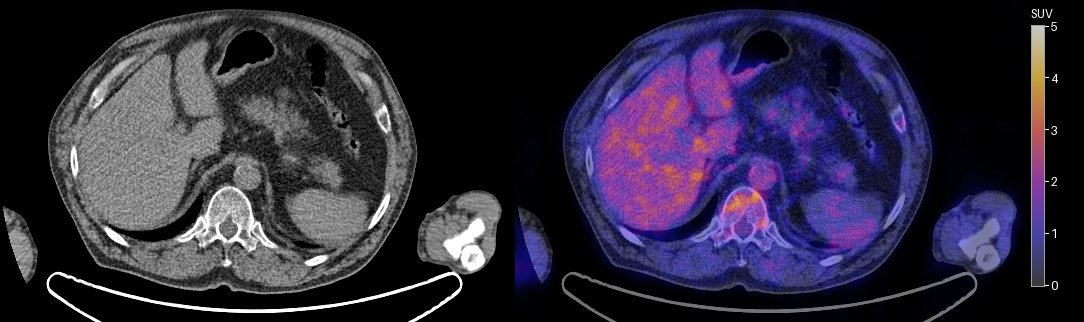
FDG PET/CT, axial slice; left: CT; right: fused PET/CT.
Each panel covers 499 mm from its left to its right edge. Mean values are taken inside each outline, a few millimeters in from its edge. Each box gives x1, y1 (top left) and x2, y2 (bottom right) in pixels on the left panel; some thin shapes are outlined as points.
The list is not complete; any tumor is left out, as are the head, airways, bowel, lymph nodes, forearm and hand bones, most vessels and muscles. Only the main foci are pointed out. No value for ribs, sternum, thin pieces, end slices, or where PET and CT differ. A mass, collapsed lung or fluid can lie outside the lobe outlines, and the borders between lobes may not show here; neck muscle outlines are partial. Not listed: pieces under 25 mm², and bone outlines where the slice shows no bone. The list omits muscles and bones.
Lower chest and upper abdomen.
Right adrenal gland: x1=189 y1=160 x2=199 y2=178. Liver, x1=80 y1=40 x2=222 y2=230, SUVmean 2.1. The right lower lobe is at outline 198,197 200,206 190,223 170,236 144,238 152,231 168,227 180,219 191,209 and x1=129 y1=233 x2=141 y2=238. Pancreas x1=241 y1=96 x2=307 y2=135 and x1=312 y1=157 x2=342 y2=187: SUVmean 1.2. The spleen is at x1=288 y1=188 x2=367 y2=243, SUVmean 1.2. The stomach is at x1=211 y1=30 x2=276 y2=84, SUVmean 0.5. Aorta x1=234 y1=160 x2=260 y2=189: SUVmean 1.8. The inferior vena cava is at x1=192 y1=145 x2=213 y2=158. Portal and splenic vein at x1=175 y1=122 x2=185 y2=132 and x1=309 y1=167 x2=316 y2=173.